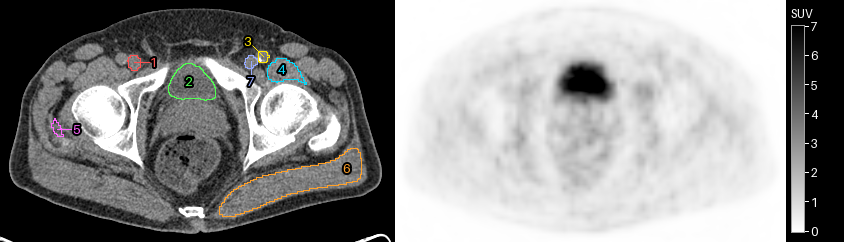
PET/CT with FDG, axial view; CT on the left, PET in inverted gray scale on the right.
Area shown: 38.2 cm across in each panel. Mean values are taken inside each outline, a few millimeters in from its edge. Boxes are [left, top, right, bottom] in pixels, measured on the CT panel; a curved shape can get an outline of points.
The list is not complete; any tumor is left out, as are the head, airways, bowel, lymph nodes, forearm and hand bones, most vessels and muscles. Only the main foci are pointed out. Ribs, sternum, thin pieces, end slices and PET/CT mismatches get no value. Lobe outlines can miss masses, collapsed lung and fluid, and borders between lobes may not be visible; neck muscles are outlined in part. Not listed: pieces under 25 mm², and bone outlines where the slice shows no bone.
Pelvic level.
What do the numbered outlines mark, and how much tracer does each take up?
1: right femoral vein
2: urinary bladder, peak over SUV 7, where the scale ends
3: left femoral artery
4: left iliopsoas, SUVmean about 1.1
5: right gluteus minimus
6: left gluteus maximus, SUVmean about 0.7
7: left femoral vein
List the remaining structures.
Right femoral artery: [116, 54, 126, 64]
Right gluteus maximus: [31, 151, 167, 219]; SUVmean about 0.7
Right gluteus medius: [33, 103, 58, 150]; SUVmean about 1.1
Right iliopsoas: [87, 57, 120, 77]; SUVmean about 1.2
Left hip bone: outline 204,57 212,58 257,85 260,94 253,105 253,116 258,124 264,123 281,134 292,135 294,139 244,168 250,144 244,98 235,88 228,90 211,76 198,59; SUVmean about 1.4
Right hip bone around the acetabulum: outline 165,66 169,68 163,84 148,91 138,108 135,144 141,164 97,144 97,137 115,131 122,120 124,125 130,116 127,100 121,94 119,96 119,86; SUVmean about 1.6
Coccyx or lowest sacrum: [181, 206, 203, 216]
Left femur: [261, 84, 340, 151]; SUVmean about 0.7
Right femur: [72, 85, 124, 140]; SUVmean about 0.7